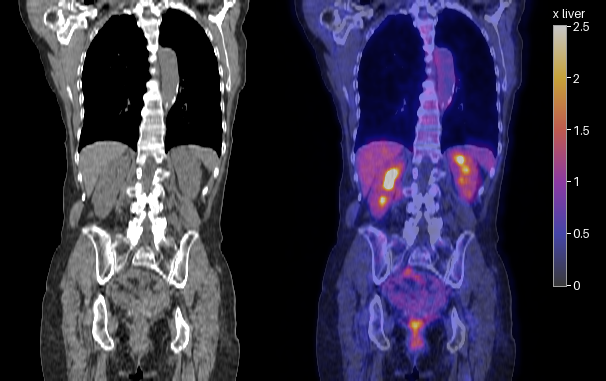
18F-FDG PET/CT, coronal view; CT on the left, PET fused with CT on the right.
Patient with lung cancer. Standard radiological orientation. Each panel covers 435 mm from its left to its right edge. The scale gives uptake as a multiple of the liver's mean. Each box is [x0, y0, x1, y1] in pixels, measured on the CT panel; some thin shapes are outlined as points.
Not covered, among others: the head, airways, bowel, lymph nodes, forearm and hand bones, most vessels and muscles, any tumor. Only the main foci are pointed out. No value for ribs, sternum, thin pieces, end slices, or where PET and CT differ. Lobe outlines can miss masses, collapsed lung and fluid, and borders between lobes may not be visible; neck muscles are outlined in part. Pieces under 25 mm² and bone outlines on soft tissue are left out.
The plane lies in the back part of the trunk.
[{"structure": "left kidney", "location": "[172, 147, 202, 199]", "uptake": "mean uptake 1.7 times the liver's"}, {"structure": "right kidney", "location": "[93, 156, 128, 218]", "uptake": "mean uptake 1.6 times the liver's"}, {"structure": "liver", "location": "[80, 141, 125, 196]", "uptake": "mean uptake on this slice 1.1 times the whole liver's mean"}, {"structure": "left lower lobe", "location": "[165, 72, 221, 155]", "uptake": "mean uptake 0.3 times the liver's"}, {"structure": "right lower lobe", "location": "[79, 59, 150, 149]", "uptake": "mean uptake 0.3 times the liver's"}, {"structure": "left upper lobe", "location": "[159, 9, 218, 83]", "uptake": "mean uptake 0.2 times the liver's"}, {"structure": "right upper lobe", "location": "[82, 12, 148, 93]", "uptake": "mean uptake 0.2 times the liver's"}, {"structure": "spleen", "location": "[189, 147, 216, 171]", "uptake": "mean uptake 0.8 times the liver's"}, {"structure": "aorta", "location": "[159, 47, 178, 111]", "uptake": "mean uptake 0.7 times the liver's"}, {"structure": "left deep back muscles", "location": "[166, 200, 177, 224] and [154, 0, 161, 2]"}, {"structure": "right deep back muscles", "location": "[127, 0, 136, 5]"}, {"structure": "left gluteus maximus", "location": "[194, 269, 220, 380]", "uptake": "mean uptake 0.2 times the liver's"}, {"structure": "right gluteus maximus", "location": "[61, 278, 84, 380]", "uptake": "mean uptake 0.3 times the liver's"}, {"structure": "left gluteus medius", "location": "[189, 240, 207, 289]", "uptake": "mean uptake 0.3 times the liver's"}, {"structure": "right gluteus medius", "location": "[68, 234, 93, 286]", "uptake": "mean uptake 0.3 times the liver's"}, {"structure": "right psoas", "location": "[125, 166, 133, 186]"}, {"structure": "left ilium", "location": "[170, 231, 198, 286]", "uptake": "mean uptake 0.5 times the liver's"}, {"structure": "left hip bone", "location": "[170, 309, 188, 352]", "uptake": "mean uptake 0.3 times the liver's"}, {"structure": "right ilium", "location": "[83, 225, 113, 283]", "uptake": "mean uptake 0.5 times the liver's"}, {"structure": "right hip bone", "location": "[92, 297, 113, 349]", "uptake": "mean uptake 0.4 times the liver's"}, {"structure": "sacrum", "location": "[132, 237, 178, 280] and [110, 234, 136, 271]", "uptake": "mean uptake 0.5 times the liver's"}, {"structure": "right clavicle", "location": "[71, 3, 96, 18]", "uptake": "mean uptake 0.2 times the liver's"}, {"structure": "right humerus", "location": "[44, 6, 64, 30]", "uptake": "mean uptake 0.2 times the liver's"}, {"structure": "left scapula", "location": "outline 224,0 234,0 233,5 230,5 229,6 229,8 227,8 226,9 226,11 225,12 225,15 223,16 223,18 221,22 221,33 223,37 223,46 225,47 225,49 226,50 226,58 228,62 228,68 229,69 229,80 230,81 230,83 229,84 229,90 226,90 226,84 227,83 228,78 229,77 229,72 227,68 227,62 226,61 226,56 224,52 224,47 223,46 223,41 222,40 222,34 220,33 219,28 217,27 217,25 216,24 214,24 214,22 213,21 210,21 210,19 208,18 208,16 218,16 219,15 219,12 220,12 221,11 221,9 223,8 223,6 224,5", "uptake": "mean uptake 0.4 times the liver's"}, {"structure": "right scapula", "location": "[57, 16, 86, 46] and [58, 0, 69, 11] and [67, 87, 71, 99]", "uptake": "mean uptake 0.4 times the liver's"}, {"structure": "vertebrae (parts of 14 levels)", "location": "[137, 0, 153, 8] and [151, 0, 167, 15] and [133, 9, 145, 24] and [142, 19, 158, 36] and [147, 34, 158, 49] and [151, 47, 156, 52] and [146, 84, 161, 99] and [143, 100, 162, 115] and [140, 116, 164, 133] and [138, 131, 164, 146] and [137, 147, 164, 165] and [137, 169, 140, 177] and [154, 169, 167, 183] and [126, 184, 158, 211] and [156, 184, 164, 193] and [130, 203, 134, 211] and [159, 203, 162, 208] and [132, 212, 145, 230] and [148, 212, 161, 227] and [152, 219, 166, 233] and [129, 222, 142, 236]", "uptake": "mean uptake 0.7 times the liver's"}, {"structure": "right ribs", "location": "[125, 9, 131, 15] and [137, 22, 139, 27] and [90, 28, 96, 40] and [81, 53, 85, 61] and [78, 66, 82, 74] and [78, 81, 81, 90] and [80, 94, 82, 105] and [81, 109, 83, 118] and [78, 128, 79, 140] and [75, 153, 77, 161] and [78, 172, 80, 180]"}, {"structure": "left ribs", "location": "outline 172,3 180,3 181,6 187,6 188,9 191,9 195,18 193,18 192,15 189,15 188,11 183,11 182,8 174,8 and [159, 16, 161, 21] and [205, 28, 211, 40] and [214, 47, 218, 58] and [219, 66, 222, 74] and [219, 84, 223, 93] and [221, 103, 223, 111] and [222, 122, 225, 130] and [222, 144, 224, 152] and [214, 169, 218, 177] and [203, 187, 207, 193]"}]
Increased uptake in or close to the left kidney lies at [180, 156, 188, 165] and [187, 166, 191, 171]; highest among them: peak above 2.5 times the liver's mean, the top of the scale. On PET there is increased uptake at [104, 197, 109, 202] and [107, 169, 121, 189], in or next to the right kidney (highest among them: peak above 2.5 times the liver's mean, the top of the scale).
Further areas of uptake in the abdomen or pelvis: [137, 322, 141, 327]; peak uptake 2.2 times the liver's mean.